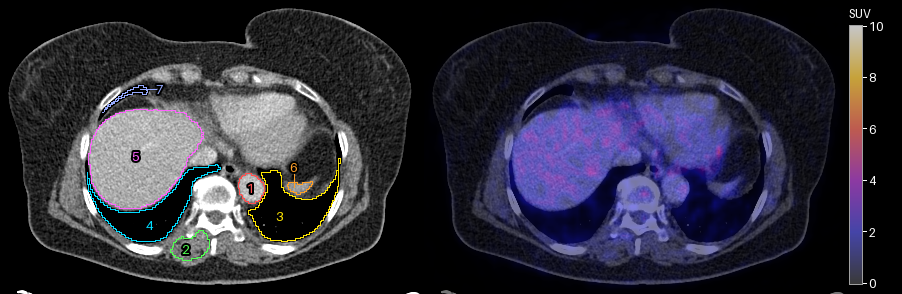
18F-FDG PET/CT, transverse slice; left: CT; right: fused PET/CT.
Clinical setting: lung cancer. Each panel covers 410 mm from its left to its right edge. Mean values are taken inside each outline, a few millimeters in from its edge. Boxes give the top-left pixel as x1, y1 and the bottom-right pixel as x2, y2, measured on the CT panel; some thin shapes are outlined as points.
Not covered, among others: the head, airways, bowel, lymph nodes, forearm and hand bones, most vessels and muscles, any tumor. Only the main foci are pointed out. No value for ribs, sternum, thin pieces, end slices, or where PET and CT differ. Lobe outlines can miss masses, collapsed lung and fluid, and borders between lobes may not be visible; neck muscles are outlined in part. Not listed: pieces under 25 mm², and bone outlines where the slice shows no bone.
Lower chest and upper abdomen.
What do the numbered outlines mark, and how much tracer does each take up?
1: aorta, SUVmean about 1.9
2: right deep back muscles, SUVmean about 1.0
3: left lower lobe, SUVmean about 0.8
4: right lower lobe, SUVmean about 0.8
5: liver, SUVmean about 2.4
6: spleen
7: right middle lobe
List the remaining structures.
Left upper lobe: x1=336 y1=147 x2=340 y2=158
Myocardium: x1=241 y1=104 x2=308 y2=166; SUVmean about 1.8
Right ventricle: x1=213 y1=92 x2=292 y2=135; SUVmean about 1.7
Inferior vena cava: x1=190 y1=145 x2=217 y2=164; SUVmean about 1.7
Left deep back muscles: x1=219 y1=233 x2=260 y2=261; SUVmean about 0.8
Vertebrae (parts of three levels): x1=198 y1=176 x2=234 y2=195 and x1=199 y1=195 x2=232 y2=211 and outline 199,219 202,221 204,219 213,226 218,226 222,222 231,222 235,229 243,232 243,240 236,240 229,229 213,234 203,226 195,228 194,234 188,237 188,229 194,227 and x1=212 y1=238 x2=215 y2=252
Right ribs: x1=99 y1=89 x2=120 y2=110 and x1=81 y1=135 x2=87 y2=158 and x1=84 y1=189 x2=97 y2=215 and x1=193 y1=204 x2=196 y2=213 and x1=184 y1=215 x2=192 y2=226 and x1=128 y1=244 x2=162 y2=254
Left ribs: x1=296 y1=82 x2=318 y2=101 and x1=339 y1=133 x2=346 y2=157 and x1=325 y1=190 x2=342 y2=221 and x1=233 y1=206 x2=242 y2=224 and x1=261 y1=244 x2=294 y2=254